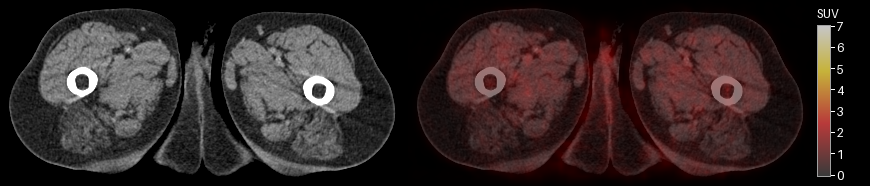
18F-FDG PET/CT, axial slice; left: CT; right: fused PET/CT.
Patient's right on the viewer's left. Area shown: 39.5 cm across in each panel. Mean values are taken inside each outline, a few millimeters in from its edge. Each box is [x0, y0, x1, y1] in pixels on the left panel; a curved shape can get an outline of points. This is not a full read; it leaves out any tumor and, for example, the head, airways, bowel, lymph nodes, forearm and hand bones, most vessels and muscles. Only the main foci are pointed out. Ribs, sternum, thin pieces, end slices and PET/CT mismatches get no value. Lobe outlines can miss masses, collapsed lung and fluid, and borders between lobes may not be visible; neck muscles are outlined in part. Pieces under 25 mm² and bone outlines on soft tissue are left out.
Level of the upper thighs, below the pelvic bones.
On this slice:
- Left gluteus maximus: [296, 117, 336, 155]; mean SUV 0.6
- Right gluteus maximus: [65, 112, 105, 147]; mean SUV 0.5
- Left femur: [303, 75, 334, 105]; mean SUV 0.9
- Right femur: [67, 67, 97, 96]; mean SUV 0.8